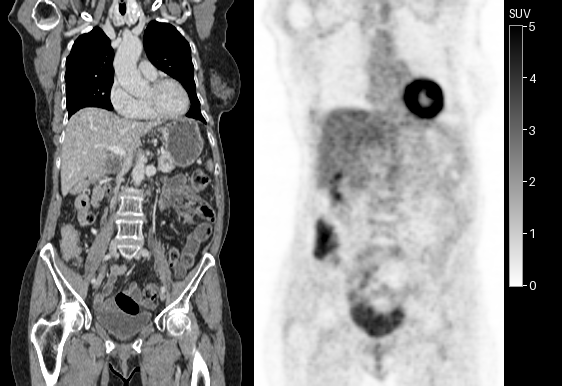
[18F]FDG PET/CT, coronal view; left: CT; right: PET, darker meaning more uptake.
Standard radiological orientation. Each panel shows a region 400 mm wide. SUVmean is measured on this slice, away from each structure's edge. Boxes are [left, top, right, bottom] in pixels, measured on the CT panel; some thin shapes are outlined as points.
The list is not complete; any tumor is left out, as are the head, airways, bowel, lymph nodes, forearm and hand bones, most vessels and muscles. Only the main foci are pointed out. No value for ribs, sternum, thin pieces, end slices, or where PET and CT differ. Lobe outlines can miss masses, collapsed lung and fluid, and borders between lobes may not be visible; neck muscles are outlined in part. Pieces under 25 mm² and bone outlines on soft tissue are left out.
The plane lies in the middle of the trunk.
Urinary bladder [95, 307, 150, 338]: peak SUV 4.5 in this picture. The liver is at [60, 107, 157, 196], SUVmean about 2.6 outside the focus. The left lower lobe is at [188, 114, 204, 121]. Right middle lobe, [65, 79, 111, 111], SUVmean about 0.5, well below the liver. Left upper lobe [144, 21, 200, 115]: SUVmean about 0.5, well below the liver. The right upper lobe is at [64, 26, 112, 81], SUVmean about 0.5, well below the liver. The pancreas is at [158, 150, 173, 171], SUVmean about 1.4, below the liver. The spleen is at [207, 159, 212, 171]. Stomach, [158, 118, 202, 166], SUVmean about 1.4, below the liver. Left thyroid lobe, [124, 0, 137, 23], SUVmean about 2.1, below the liver. Right thyroid lobe at [114, 2, 123, 23]. Myocardium, outline 161,79 173,79 179,82 188,94 188,110 177,119 161,119 156,117 148,108 145,99 149,97 154,97 157,108 164,114 176,114 182,110 185,104 184,97 173,83 165,83 155,93 153,91 151,87 153,82, over SUV 5, where the scale ends. The right atrium is at [109, 81, 140, 119], SUVmean about 1.8, below the liver. Left ventricle [146, 84, 184, 113]: over SUV 5, where the scale ends. Right ventricle, [139, 99, 155, 119], SUVmean about 1.9, below the liver. Aorta, [113, 37, 147, 96] and [131, 154, 145, 185], SUVmean about 2.0, below the liver. Left iliac artery at [142, 249, 148, 256]. The left external iliac artery is at [160, 285, 164, 291]. The right iliac artery is at [103, 255, 110, 259] and [91, 277, 94, 282]. The left iliac vein is at [134, 249, 141, 259]. Left external iliac vein: [160, 290, 164, 299]. Right iliac vein: [93, 270, 103, 288] and [109, 242, 115, 254]. The inferior vena cava is at [123, 159, 127, 166]. The portal and splenic vein is at [102, 146, 124, 156]. Pulmonary artery, [138, 60, 155, 80], SUVmean about 2.1, below the liver. Left gluteus medius, [205, 268, 218, 316], SUVmean about 0.7. Right gluteus medius, [29, 259, 45, 323], SUVmean about 0.8. Left gluteus minimus, [193, 275, 206, 318], SUVmean about 0.8. Right gluteus minimus, [41, 266, 58, 319], SUVmean about 0.9. Left iliopsoas outline 152,238 159,242 172,281 182,279 198,264 188,284 180,290 170,303 167,303 165,299 165,289 156,269 151,246 and [181, 341, 190, 355]: SUVmean about 1.0. The right iliopsoas is at outline 109,214 111,217 111,231 102,261 90,277 81,297 60,271 56,259 58,257 74,272 82,274 88,251 103,219, SUVmean about 1.0. Left ilium and acetabulum, outline 205,253 209,253 214,261 212,265 209,265 204,270 195,288 190,292 187,312 177,312 167,321 165,319 163,329 158,329 155,325 156,317 167,305 176,300 186,288 196,273, SUVmean about 0.9. Left pubic bone: [132, 339, 141, 353]. Right ilium and acetabulum, outline 48,242 52,247 55,263 59,271 77,292 77,295 82,298 90,313 91,323 87,329 83,316 75,310 62,310 61,308 62,294 50,271 48,262 40,254 42,247, SUVmean about 0.8. The right pubic bone is at [105, 339, 113, 353]. The left clavicle is at [152, 0, 160, 10]. The right clavicle is at [82, 13, 91, 21]. Left femur, [191, 347, 209, 385] and [167, 313, 190, 334], SUVmean about 0.6. Right femur, [31, 307, 82, 385], SUVmean about 0.6. The right humerus is at [32, 0, 58, 29], SUVmean about 0.4. Vertebrae (parts of four levels), [127, 187, 136, 192] and [117, 197, 141, 214] and [116, 219, 143, 239] and [117, 245, 139, 258], SUVmean about 1.5. Right ribs: [81, 26, 91, 33] and [67, 41, 72, 48] and [62, 58, 64, 65] and [61, 71, 63, 80] and [62, 84, 64, 93] and [62, 97, 64, 108] and [64, 112, 67, 123] and [60, 131, 63, 141] and [56, 157, 59, 166]. Left ribs: [156, 19, 167, 21] and [177, 26, 183, 35] and [189, 43, 194, 51] and [193, 58, 196, 68] and [193, 77, 197, 85] and [197, 94, 202, 104] and [201, 111, 207, 121] and [207, 133, 213, 143] and [215, 165, 218, 173].
On PET there is increased uptake at [109, 319, 115, 327], [115, 317, 129, 334] and [139, 311, 143, 316], in or next to the urinary bladder (highest among them: peak SUV 4.5 in this picture).
Focal uptake in the liver, at [81, 174, 85, 179]: peak SUV 4.5 in this picture.
Further areas of uptake in the abdomen or pelvis: [61, 227, 75, 256]; peak over SUV 5, where the scale ends.